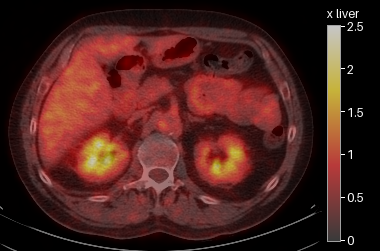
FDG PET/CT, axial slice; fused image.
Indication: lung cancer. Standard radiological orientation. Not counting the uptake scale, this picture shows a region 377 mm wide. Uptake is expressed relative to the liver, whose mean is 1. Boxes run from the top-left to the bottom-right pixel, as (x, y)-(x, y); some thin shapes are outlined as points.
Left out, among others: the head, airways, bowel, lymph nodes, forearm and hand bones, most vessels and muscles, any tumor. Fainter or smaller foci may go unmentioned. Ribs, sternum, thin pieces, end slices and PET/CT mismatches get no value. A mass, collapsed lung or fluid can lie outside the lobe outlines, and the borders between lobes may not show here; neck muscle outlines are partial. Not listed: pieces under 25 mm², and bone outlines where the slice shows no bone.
The slice passes through the abdomen.
Left adrenal gland: (188, 114)-(203, 122). Left kidney (194, 136)-(247, 183): mean uptake 1.2 times the liver's. Right kidney (77, 133)-(128, 182): mean uptake 1.5 times the liver's. Liver outline (113, 35) (181, 36) (157, 53) (150, 54) (147, 43) (140, 40) (133, 47) (132, 53) (122, 54) (108, 63) (99, 62) (110, 88) (110, 99) (114, 107) (106, 119) (75, 137) (55, 162) (45, 165) (39, 153) (39, 122) (44, 102) (53, 84) (69, 64) (72, 55) (86, 41) (93, 37): mean uptake on this slice 1.0 times the whole liver's mean. The pancreas is at (135, 76)-(167, 105), mean uptake 0.7 times the liver's. The stomach is at (152, 36)-(199, 68) and (139, 56)-(144, 64), mean uptake 0.6 times the liver's. The aorta is at (157, 111)-(180, 133), mean uptake 0.8 times the liver's. The inferior vena cava is at (131, 110)-(143, 119). Portal and splenic vein at (159, 82)-(170, 94). The left deep back muscles are at (165, 191)-(232, 225), mean uptake 0.3 times the liver's. The right deep back muscles are at (79, 194)-(152, 224), mean uptake 0.4 times the liver's. Left psoas at (179, 166)-(183, 173). The right psoas is at (131, 162)-(137, 172). The vertebra is at (124, 139)-(182, 195), mean uptake 0.5 times the liver's. Right ribs at (38, 83)-(46, 93) and (30, 118)-(35, 133) and (39, 171)-(51, 185) and (89, 196)-(107, 201). The left ribs are at (281, 85)-(289, 99) and (288, 127)-(295, 141) and (265, 177)-(278, 191) and (199, 196)-(217, 204).
On PET there is increased uptake at (88, 156)-(96, 166), (96, 141)-(101, 147) and (104, 158)-(109, 164), in or next to the right kidney (highest among them: peak uptake 2.4 times the liver's mean).